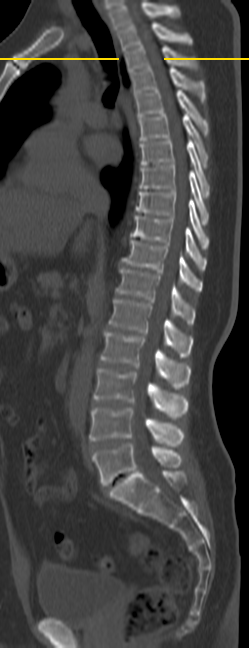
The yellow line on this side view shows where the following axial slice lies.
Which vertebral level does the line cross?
The line crosses the T3 vertebral body.
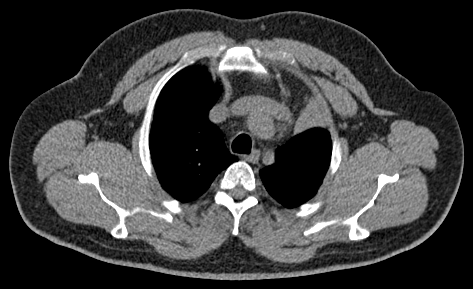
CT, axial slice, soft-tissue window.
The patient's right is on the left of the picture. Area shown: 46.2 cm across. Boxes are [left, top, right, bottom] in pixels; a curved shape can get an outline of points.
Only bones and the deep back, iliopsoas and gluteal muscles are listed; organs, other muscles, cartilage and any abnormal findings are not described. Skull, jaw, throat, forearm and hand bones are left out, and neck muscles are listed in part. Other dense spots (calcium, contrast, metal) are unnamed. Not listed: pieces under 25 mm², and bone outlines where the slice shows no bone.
| Structure | Location |
|---|---|
| T3 | [222, 162, 255, 189] and outline 248,198 256,199 256,203 242,211 236,225 236,234 234,234 236,218 232,211 217,199 231,199 234,204 239,204 |
| part of T4 | [217, 193, 228, 198] |
| left rib 2 | [331, 144, 339, 172] |
| left rib 3 | [297, 204, 318, 215] |
| right rib 2 | outline 177,64 185,66 165,81 151,107 147,128 149,175 140,155 140,130 155,85 |
| right rib 3 | [165, 201, 179, 212] |
| sternum | [219, 46, 263, 72] |
| left scapula | outline 382,174 397,174 398,178 386,183 372,204 357,218 357,224 368,234 352,239 348,226 341,223 371,200 and [305, 219, 341, 234] |
| right scapula | outline 90,173 97,175 104,196 122,209 130,213 136,207 157,213 168,212 171,219 168,221 146,211 136,211 125,217 127,234 124,237 113,235 112,230 120,221 117,212 94,185 79,180 80,175 |
| left paraspinal muscles | [242, 208, 275, 237] |
| right paraspinal muscles | [194, 208, 231, 238] |